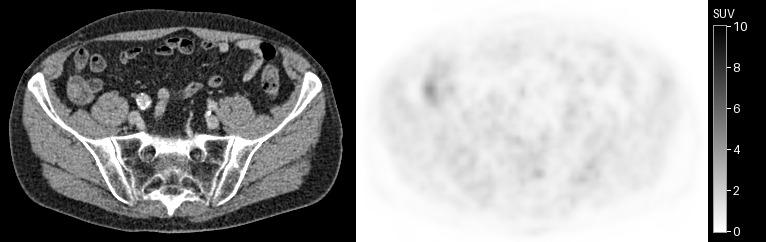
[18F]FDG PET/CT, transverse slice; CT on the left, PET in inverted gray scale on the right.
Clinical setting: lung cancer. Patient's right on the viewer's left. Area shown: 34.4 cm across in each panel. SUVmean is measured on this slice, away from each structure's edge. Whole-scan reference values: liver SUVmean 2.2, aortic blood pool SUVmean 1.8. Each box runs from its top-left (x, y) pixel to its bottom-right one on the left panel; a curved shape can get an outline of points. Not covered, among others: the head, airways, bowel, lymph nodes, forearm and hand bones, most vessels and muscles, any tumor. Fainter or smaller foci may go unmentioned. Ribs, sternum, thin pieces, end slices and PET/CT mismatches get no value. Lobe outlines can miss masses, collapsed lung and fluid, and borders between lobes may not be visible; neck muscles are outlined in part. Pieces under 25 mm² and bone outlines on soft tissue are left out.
Pelvic level.
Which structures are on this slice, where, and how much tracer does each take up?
Anatomy and uptake:
Left iliac artery: (208, 102) to (216, 109)
Right iliac artery: (136, 93) to (150, 109)
Left iliac vein: (207, 116) to (218, 129)
Right iliac vein: (128, 111) to (139, 124)
Left deep back muscles: (182, 203) to (204, 216)
Right deep back muscles: (137, 200) to (166, 216); SUVmean 0.7
Left gluteus maximus: outline (299, 160) (307, 160) (309, 170) (296, 186) (246, 206) (228, 209) (248, 187) (281, 173); SUVmean 0.8
Right gluteus maximus: outline (45, 165) (109, 194) (122, 210) (105, 209) (54, 189) (40, 172); SUVmean 0.7
Left gluteus medius: outline (316, 99) (323, 102) (323, 118) (315, 139) (303, 152) (248, 181) (248, 168) (257, 153) (303, 116); SUVmean 0.9
Right gluteus medius: (23, 103) to (96, 178); SUVmean 1.0
Right gluteus minimus: (34, 102) to (49, 121)
Left iliopsoas: (216, 83) to (299, 136); SUVmean 0.9
Right iliopsoas: (51, 93) to (127, 136); SUVmean 1.0
Left ilium: outline (308, 71) (321, 83) (318, 92) (301, 112) (256, 148) (235, 193) (217, 204) (214, 197) (230, 161) (234, 139) (256, 139) (283, 122) (299, 101); SUVmean 1.4
Right ilium: outline (37, 73) (42, 74) (53, 109) (68, 125) (90, 139) (112, 137) (113, 152) (127, 183) (126, 202) (111, 192) (88, 148) (45, 112) (28, 87) (31, 77); SUVmean 1.4
Sacrum: (113, 133) to (232, 215); SUVmean 1.0